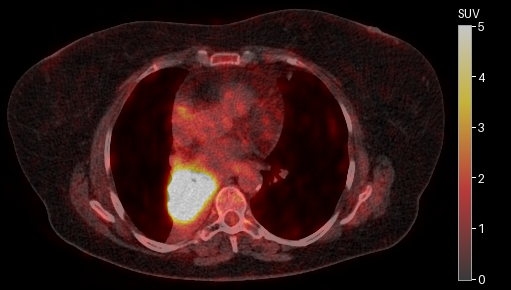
18F-FDG PET/CT, transverse slice; fused image.
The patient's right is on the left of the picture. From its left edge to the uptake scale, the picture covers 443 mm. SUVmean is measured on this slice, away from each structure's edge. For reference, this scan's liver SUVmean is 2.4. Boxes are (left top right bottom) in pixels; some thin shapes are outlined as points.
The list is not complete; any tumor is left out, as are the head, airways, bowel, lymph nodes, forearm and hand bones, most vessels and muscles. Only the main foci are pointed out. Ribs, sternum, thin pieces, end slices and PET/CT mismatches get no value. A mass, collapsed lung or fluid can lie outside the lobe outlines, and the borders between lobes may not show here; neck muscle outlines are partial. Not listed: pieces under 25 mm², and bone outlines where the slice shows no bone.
The slice passes through the chest.
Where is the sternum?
At (210 53 240 64).
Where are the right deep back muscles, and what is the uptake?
At (195 234 228 254); SUVmean 0.7.
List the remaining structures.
Myocardium: (246 108 279 134)
Aorta: (190 109 228 139) and (238 168 262 193); SUVmean 1.4, below the liver
Right lower lobe: (126 195 172 241)
Right ventricle: (209 82 257 114); SUVmean 1.0, below the liver
Right ribs: (140 65 157 79) and (104 132 111 173) and (110 192 123 219) and outline 135,234 164,245 176,245 177,243 183,245 195,239 197,242 189,242 174,250 160,251 147,247 136,238
Right atrium: (169 95 192 137); SUVmean 1.8, below the liver
Left ribs: (287 58 305 65) and (340 105 351 131) and (346 162 354 188) and outline 334,215 336,218 319,238 305,245 273,241 262,235 257,227 261,226 280,239 297,242 314,234 333,219
Right upper lobe: outline 163,69 180,70 152,86 156,102 148,116 141,117 140,114 139,119 132,122 132,130 128,131 132,148 140,148 132,157 129,173 132,182 142,192 142,204 124,207 110,164 113,129 136,86 150,74
Left scapula: (342 187 370 222)
Left upper lobe: (269 72 346 157); SUVmean 0.4, well below the liver
Left lower lobe: (250 142 346 238); SUVmean 0.4, well below the liver
Left deep back muscles: (238 234 271 251); SUVmean 0.6
Right middle lobe: (129 69 185 199); SUVmean 0.3, well below the liver
Vertebrae (parts of two levels): (201 187 261 239) and (230 236 237 252); SUVmean 1.7
Right scapula: (91 201 113 220)
Left atrium: (197 140 243 173); SUVmean 1.2, below the liver
An area of increased uptake lies in the chest, right of the midline, next to the right lower lobe, covering (167 165 216 222); peak above SUV 5, the top of the scale.